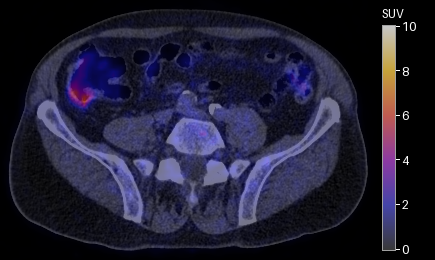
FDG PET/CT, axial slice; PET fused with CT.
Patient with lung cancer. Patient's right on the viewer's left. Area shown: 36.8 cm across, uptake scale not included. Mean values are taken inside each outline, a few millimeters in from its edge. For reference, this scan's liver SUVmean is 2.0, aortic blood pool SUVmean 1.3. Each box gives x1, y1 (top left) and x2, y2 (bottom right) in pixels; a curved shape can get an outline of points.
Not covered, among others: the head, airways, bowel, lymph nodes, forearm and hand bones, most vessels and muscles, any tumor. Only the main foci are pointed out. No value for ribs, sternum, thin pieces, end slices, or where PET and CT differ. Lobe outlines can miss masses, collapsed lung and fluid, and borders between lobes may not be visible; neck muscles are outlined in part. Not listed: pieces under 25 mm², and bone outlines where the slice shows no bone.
Pelvic level.
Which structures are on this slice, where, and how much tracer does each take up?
| Structure | Location | Uptake |
|---|---|---|
| left iliac artery | x1=209 y1=104 x2=225 y2=120 | - |
| right common iliac artery | x1=177 y1=90 x2=195 y2=106 | - |
| left iliac vein | x1=179 y1=106 x2=208 y2=120 | - |
| right iliac vein | x1=156 y1=109 x2=171 y2=123 | - |
| left paraspinal muscles | x1=199 y1=190 x2=233 y2=232 | mean SUV 0.6 |
| right paraspinal muscles | x1=146 y1=184 x2=184 y2=229 | mean SUV 0.5 |
| left gluteus medius | x1=262 y1=126 x2=339 y2=214 | mean SUV 0.7 |
| right gluteus medius | outline 40,129 47,130 69,149 104,169 115,181 121,196 116,208 109,208 86,194 55,169 40,138 | mean SUV 0.6 |
| left psoas muscle | x1=223 y1=107 x2=264 y2=149 | mean SUV 1.0 |
| left iliacus muscle | outline 314,110 312,123 299,140 278,151 260,155 263,149 283,136 301,132 | - |
| right psoas muscle | x1=106 y1=116 x2=155 y2=148 | mean SUV 0.8 |
| right iliacus muscle | x1=82 y1=138 x2=111 y2=152 | - |
| left iliac bone | outline 326,96 338,104 338,121 334,121 307,148 273,167 262,182 256,199 255,222 239,226 240,196 256,162 298,144 313,126 320,101 | mean SUV 1.1 |
| right iliac bone | outline 46,99 54,102 65,126 83,146 118,156 124,161 141,196 141,222 123,217 125,206 119,184 102,162 69,145 45,125 37,110 | mean SUV 1.2 |
| sacrum | x1=216 y1=159 x2=248 y2=178 and x1=134 y1=158 x2=153 y2=175 and x1=160 y1=161 x2=170 y2=169 | mean SUV 1.3 |
| vertebra | x1=168 y1=119 x2=224 y2=154 and x1=162 y1=166 x2=181 y2=181 and x1=205 y1=167 x2=225 y2=183 and x1=191 y1=193 x2=196 y2=202 | mean SUV 1.6 |
Further areas of uptake in the abdomen or pelvis: x1=70 y1=86 x2=90 y2=105; SUV up to 6.4 here.